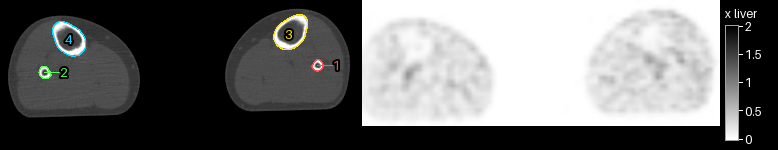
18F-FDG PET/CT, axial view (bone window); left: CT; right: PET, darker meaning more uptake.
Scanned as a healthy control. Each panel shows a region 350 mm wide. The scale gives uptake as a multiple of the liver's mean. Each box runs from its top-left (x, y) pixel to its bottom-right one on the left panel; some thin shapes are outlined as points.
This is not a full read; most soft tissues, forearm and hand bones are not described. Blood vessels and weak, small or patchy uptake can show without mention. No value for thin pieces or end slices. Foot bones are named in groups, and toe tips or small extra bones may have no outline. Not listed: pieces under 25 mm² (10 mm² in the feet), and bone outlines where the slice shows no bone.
Lower legs.
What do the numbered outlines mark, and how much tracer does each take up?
1: left fibula
2: right fibula
3: left tibia, about 0.1 x liver
4: right tibia, about 0.2 x liver